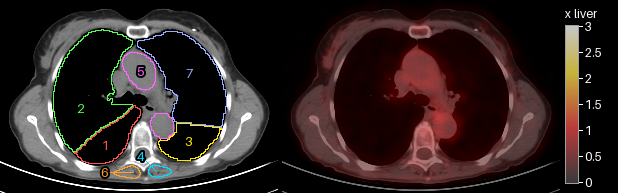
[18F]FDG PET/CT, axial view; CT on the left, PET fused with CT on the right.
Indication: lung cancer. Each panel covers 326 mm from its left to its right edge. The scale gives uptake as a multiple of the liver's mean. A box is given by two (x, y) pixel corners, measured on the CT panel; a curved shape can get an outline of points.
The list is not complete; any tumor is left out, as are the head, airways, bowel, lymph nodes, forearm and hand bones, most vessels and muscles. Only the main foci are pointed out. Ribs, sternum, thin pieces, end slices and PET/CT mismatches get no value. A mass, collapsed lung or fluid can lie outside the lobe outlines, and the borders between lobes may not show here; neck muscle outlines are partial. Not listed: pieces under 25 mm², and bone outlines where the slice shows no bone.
The slice passes through the chest.
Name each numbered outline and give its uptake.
1: right lower lobe, mean uptake 0.2 times the liver's
2: right upper lobe, mean uptake 0.2 times the liver's
3: left lower lobe, mean uptake 0.2 times the liver's
4: left deep back muscles
5: aorta, mean uptake 0.7 times the liver's
6: right deep back muscles
7: left upper lobe, mean uptake 0.2 times the liver's
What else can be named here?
Pulmonary artery: (160, 102)-(166, 107)
Left scapula: (214, 113)-(250, 156)
Right scapula: (28, 116)-(66, 161)
Sternum: (127, 25)-(148, 38)
Vertebra: outline (140, 125) (148, 128) (152, 152) (164, 163) (152, 162) (144, 169) (134, 163) (120, 167) (119, 162) (128, 158) (132, 152) (132, 133)
Right ribs: (52, 60)-(61, 80) and (48, 102)-(52, 119) and (55, 133)-(63, 149) and (75, 160)-(94, 170)
Left ribs: (214, 58)-(225, 78) and (227, 94)-(230, 109) and (220, 123)-(226, 139) and (153, 142)-(156, 149) and (194, 154)-(208, 164)